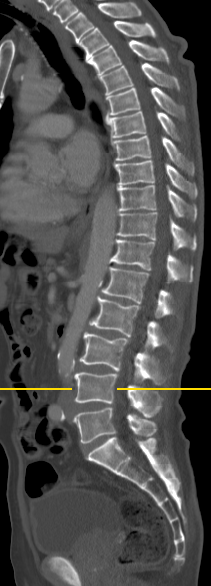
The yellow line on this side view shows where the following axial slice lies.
The line crosses the L4 vertebral body.
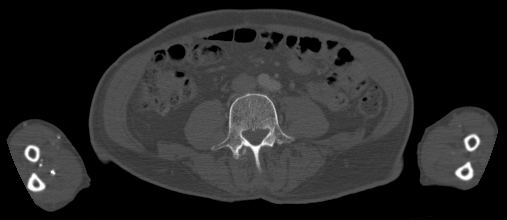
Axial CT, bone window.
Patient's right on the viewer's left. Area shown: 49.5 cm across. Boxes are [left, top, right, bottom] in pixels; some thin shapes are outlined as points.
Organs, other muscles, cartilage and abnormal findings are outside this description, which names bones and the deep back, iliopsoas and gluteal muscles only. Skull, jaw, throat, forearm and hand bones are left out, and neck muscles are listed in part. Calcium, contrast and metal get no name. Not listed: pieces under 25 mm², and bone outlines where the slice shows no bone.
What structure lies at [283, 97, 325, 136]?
Left psoas.
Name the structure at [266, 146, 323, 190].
Left deep back muscles.
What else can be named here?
L4 vertebra: [212, 94, 294, 165]
Right deep back muscles: [193, 154, 254, 191]
Right psoas: [187, 100, 223, 145]